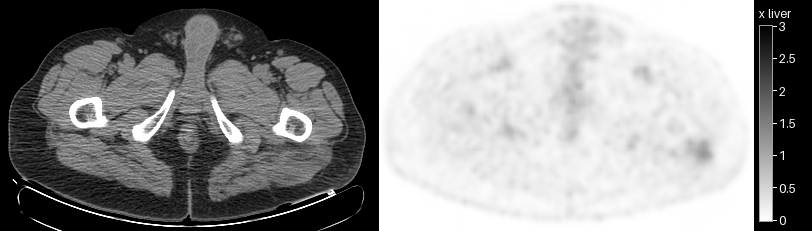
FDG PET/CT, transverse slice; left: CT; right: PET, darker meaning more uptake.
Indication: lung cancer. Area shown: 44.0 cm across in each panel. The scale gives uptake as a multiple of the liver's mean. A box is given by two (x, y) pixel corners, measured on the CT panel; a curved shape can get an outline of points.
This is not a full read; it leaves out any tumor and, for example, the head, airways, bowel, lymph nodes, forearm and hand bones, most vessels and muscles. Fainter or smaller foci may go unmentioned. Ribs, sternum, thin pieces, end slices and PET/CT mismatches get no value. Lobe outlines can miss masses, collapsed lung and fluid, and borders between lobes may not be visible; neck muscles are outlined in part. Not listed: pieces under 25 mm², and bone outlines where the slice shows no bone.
Pelvis.
Left gluteus maximus, (210, 151)-(324, 199), about 0.2 x liver. Right gluteus maximus (52, 134)-(170, 193): about 0.2 x liver. Left ischiopubic ramus and ischium outline (212, 97) (222, 114) (239, 131) (240, 141) (231, 142) (223, 132) (211, 103): about 0.2 x liver. Right ischiopubic ramus and ischium outline (171, 91) (174, 91) (172, 100) (157, 129) (148, 139) (137, 140) (133, 136) (133, 128) (157, 112): about 0.3 x liver. The left femur is at (273, 108)-(311, 141), about 0.3 x liver. Right femur (69, 96)-(107, 127): about 0.4 x liver.